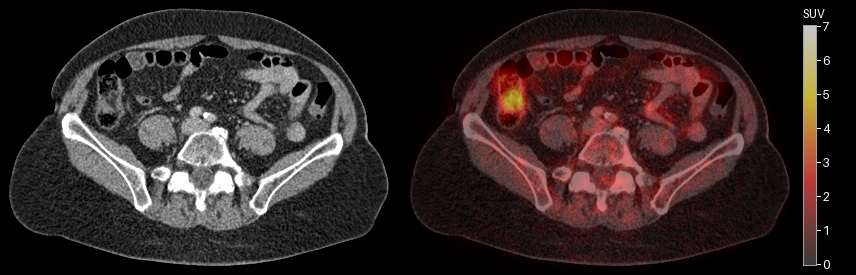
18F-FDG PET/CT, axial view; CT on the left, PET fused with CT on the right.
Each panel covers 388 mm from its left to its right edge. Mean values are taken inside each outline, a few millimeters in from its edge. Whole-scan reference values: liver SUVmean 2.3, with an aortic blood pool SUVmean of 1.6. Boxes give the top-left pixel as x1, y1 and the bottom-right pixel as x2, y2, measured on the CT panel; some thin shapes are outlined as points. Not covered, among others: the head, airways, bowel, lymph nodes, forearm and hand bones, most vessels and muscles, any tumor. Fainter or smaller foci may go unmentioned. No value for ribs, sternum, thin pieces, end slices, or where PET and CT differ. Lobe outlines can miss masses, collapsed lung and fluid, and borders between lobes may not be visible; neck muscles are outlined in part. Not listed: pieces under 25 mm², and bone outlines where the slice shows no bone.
Pelvis.
Anatomy and uptake:
Left common iliac artery: x1=203 y1=113 x2=215 y2=121
Right common iliac artery: x1=189 y1=107 x2=202 y2=118
Left common iliac vein: x1=195 y1=121 x2=208 y2=129
Right common iliac vein: x1=181 y1=119 x2=194 y2=135
Left deep back muscles: x1=209 y1=196 x2=249 y2=227; SUVmean 1.0
Right deep back muscles: x1=153 y1=191 x2=194 y2=226; SUVmean 1.0
Left gluteus medius: outline 324,156 334,159 334,166 325,177 286,200 273,201 279,188; SUVmean 0.8
Right gluteus medius: outline 66,141 80,142 111,165 128,187 129,197 122,197 82,172 67,155; SUVmean 0.7
Left psoas: x1=238 y1=125 x2=272 y2=153; SUVmean 1.1
Left iliacus: outline 310,144 309,149 291,163 275,170 269,169 270,165 287,154
Right psoas: x1=139 y1=116 x2=174 y2=147; SUVmean 0.8
Right iliacus: outline 93,131 105,134 107,138 128,147 137,161 127,160 104,146; SUVmean 0.8
Left ilium: outline 333,131 342,136 339,152 316,158 298,170 272,193 265,212 256,214 250,201 261,179 300,161; SUVmean 1.0
Right ilium: outline 69,111 77,113 107,150 142,170 146,192 151,199 151,204 143,212 136,209 126,179 105,157 83,141 64,135 62,118; SUVmean 1.1
Sacrum: x1=152 y1=167 x2=183 y2=181 and x1=235 y1=173 x2=249 y2=186
Vertebra: x1=178 y1=128 x2=240 y2=170 and x1=212 y1=178 x2=228 y2=192 and x1=175 y1=181 x2=192 y2=190 and x1=196 y1=191 x2=205 y2=209; SUVmean 1.5
Further areas of uptake in the abdomen or pelvis: x1=104 y1=90 x2=121 y2=108; peak SUV 5.2 in this picture.